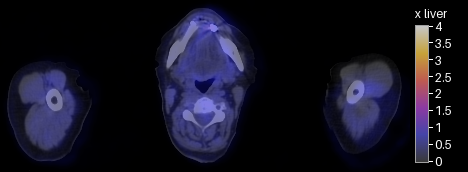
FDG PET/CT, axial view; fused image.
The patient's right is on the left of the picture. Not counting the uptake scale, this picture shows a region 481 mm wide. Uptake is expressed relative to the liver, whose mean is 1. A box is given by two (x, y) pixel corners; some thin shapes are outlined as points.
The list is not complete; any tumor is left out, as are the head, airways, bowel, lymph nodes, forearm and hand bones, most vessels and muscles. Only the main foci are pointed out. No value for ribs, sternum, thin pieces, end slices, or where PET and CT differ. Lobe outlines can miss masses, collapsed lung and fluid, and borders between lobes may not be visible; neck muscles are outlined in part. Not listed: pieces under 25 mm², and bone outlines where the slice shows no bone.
Level of the middle cervical spine.
Left humerus (347, 80)-(363, 103): about 0.5 x liver. Right humerus (46, 89)-(61, 110): about 0.3 x liver. The cervical vertebrae (parts of two levels) are at outline (203, 97) (214, 104) (224, 103) (225, 108) (221, 111) (223, 118) (220, 121) (207, 126) (216, 115) (213, 110) (199, 112) (195, 110) (193, 104) (185, 105) (189, 102) (195, 103) and (183, 110)-(191, 119), about 0.8 x liver.